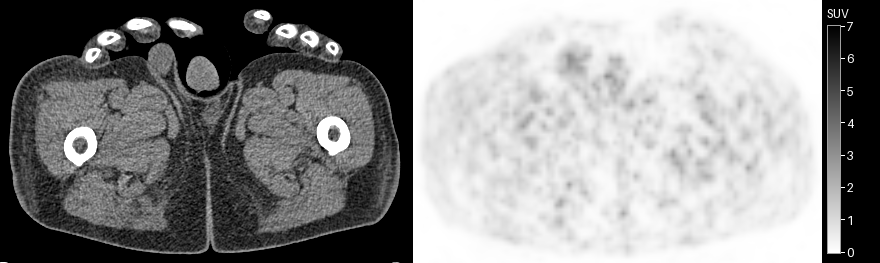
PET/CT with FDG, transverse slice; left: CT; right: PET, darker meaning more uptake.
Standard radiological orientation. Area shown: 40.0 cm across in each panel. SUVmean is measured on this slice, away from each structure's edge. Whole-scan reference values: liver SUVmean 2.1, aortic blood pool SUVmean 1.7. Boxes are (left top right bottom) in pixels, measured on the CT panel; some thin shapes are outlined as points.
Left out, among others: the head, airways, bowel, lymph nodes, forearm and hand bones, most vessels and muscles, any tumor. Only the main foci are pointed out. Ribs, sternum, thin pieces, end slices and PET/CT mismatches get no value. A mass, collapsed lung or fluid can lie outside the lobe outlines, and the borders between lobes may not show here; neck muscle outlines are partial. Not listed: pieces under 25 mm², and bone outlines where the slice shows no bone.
Level of the upper thighs, below the pelvic bones.
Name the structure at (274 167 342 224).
Left gluteus maximus, SUVmean about 0.7.
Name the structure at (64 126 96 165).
Right femur, SUVmean about 0.9.
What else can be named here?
Left femur: (317 116 350 155); SUVmean about 0.9
Right gluteus maximus: (66 176 162 229); SUVmean about 0.7